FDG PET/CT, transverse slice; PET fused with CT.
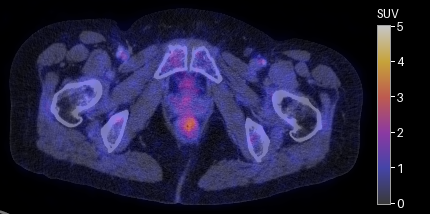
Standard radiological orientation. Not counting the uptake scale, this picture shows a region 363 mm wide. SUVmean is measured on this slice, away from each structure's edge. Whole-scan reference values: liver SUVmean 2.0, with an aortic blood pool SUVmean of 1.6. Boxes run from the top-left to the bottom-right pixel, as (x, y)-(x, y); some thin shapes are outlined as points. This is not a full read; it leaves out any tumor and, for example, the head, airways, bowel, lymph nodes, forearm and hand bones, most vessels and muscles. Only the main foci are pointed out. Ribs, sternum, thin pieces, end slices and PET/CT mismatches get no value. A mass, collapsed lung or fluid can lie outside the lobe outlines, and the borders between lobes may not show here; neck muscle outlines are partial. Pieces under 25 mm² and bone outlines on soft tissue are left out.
The slice passes through the pelvis.
[{"structure": "urinary bladder", "location": "(179, 77)-(196, 87)"}, {"structure": "right femoral artery", "location": "(116, 47)-(123, 54)"}, {"structure": "left gluteus maximus", "location": "(202, 139)-(326, 189)", "uptake": "SUVmean 0.5"}, {"structure": "right gluteus maximus", "location": "(41, 121)-(160, 180)", "uptake": "SUVmean 0.5"}, {"structure": "left iliopsoas", "location": "(270, 59)-(298, 88)", "uptake": "SUVmean 0.8"}, {"structure": "right iliopsoas", "location": "(84, 50)-(111, 72)", "uptake": "SUVmean 0.7"}, {"structure": "left pubic bone", "location": "(190, 44)-(221, 82)", "uptake": "SUVmean 1.1"}, {"structure": "left ischium", "location": "(245, 116)-(269, 160)", "uptake": "SUVmean 0.9"}, {"structure": "right pubic bone", "location": "(153, 44)-(186, 78)", "uptake": "SUVmean 1.4"}, {"structure": "right ischium", "location": "(101, 109)-(128, 151)", "uptake": "SUVmean 1.0"}, {"structure": "left femur", "location": "(271, 89)-(321, 141)", "uptake": "SUVmean 0.5"}, {"structure": "right femur", "location": "(50, 79)-(102, 126)", "uptake": "SUVmean 0.6"}]